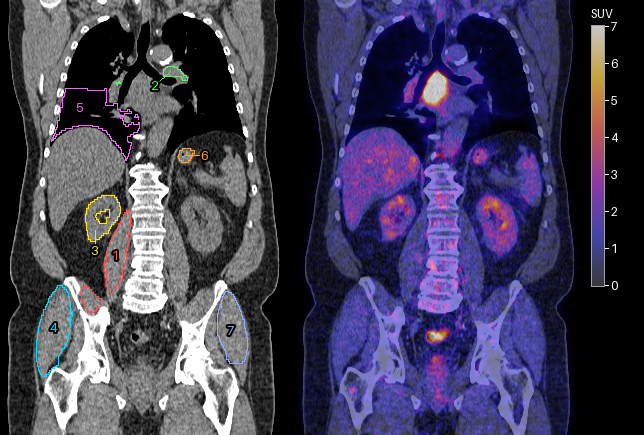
FDG PET/CT, coronal reformat; left: CT; right: fused PET/CT.
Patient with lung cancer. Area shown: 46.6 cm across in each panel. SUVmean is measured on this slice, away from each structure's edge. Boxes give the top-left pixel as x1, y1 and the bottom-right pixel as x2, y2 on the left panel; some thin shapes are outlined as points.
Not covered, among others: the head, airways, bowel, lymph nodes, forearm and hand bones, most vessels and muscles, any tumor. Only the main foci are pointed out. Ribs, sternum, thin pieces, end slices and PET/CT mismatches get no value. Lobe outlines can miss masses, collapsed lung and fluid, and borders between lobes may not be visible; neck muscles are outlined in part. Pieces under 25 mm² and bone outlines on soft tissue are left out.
The plane lies in the back part of the trunk.
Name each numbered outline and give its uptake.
1: right iliopsoas, SUVmean 1.2
2: pulmonary artery, SUVmean 1.6, below the liver
3: right kidney, SUVmean 2.8, above the liver
4: right gluteus medius, SUVmean 1.3
5: right lower lobe, SUVmean 0.5, well below the liver
6: stomach, SUVmean 3.1, above the liver
7: left gluteus medius, SUVmean 1.3
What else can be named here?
Left adrenal gland: x1=178 y1=174 x2=184 y2=185
Right adrenal gland: x1=120 y1=178 x2=122 y2=181
Left kidney: x1=181 y1=195 x2=222 y2=252; SUVmean 2.9, above the liver
Liver: x1=47 y1=127 x2=124 y2=230; SUVmean 2.3
Left lower lobe: x1=167 y1=69 x2=244 y2=151; SUVmean 0.5, well below the liver
Right middle lobe: x1=65 y1=79 x2=109 y2=89
Left upper lobe: x1=163 y1=15 x2=227 y2=93; SUVmean 0.5, well below the liver
Right upper lobe: x1=68 y1=21 x2=133 y2=81; SUVmean 0.5, well below the liver
Spleen: x1=194 y1=146 x2=246 y2=205; SUVmean 1.8, below the liver
Left atrium: x1=138 y1=99 x2=161 y2=113
Aorta: x1=147 y1=118 x2=172 y2=156 and x1=151 y1=45 x2=171 y2=61; SUVmean 1.6, below the liver
Portal and splenic vein: x1=210 y1=169 x2=213 y2=173
Left gluteus minimus: x1=205 y1=319 x2=224 y2=365; SUVmean 1.3
Right gluteus minimus: outline 76,319 79,319 83,326 84,336 81,348 69,363 59,366 70,346; SUVmean 1.4
Left iliopsoas: outline 167,212 169,212 177,229 186,259 187,275 183,292 184,303 189,304 194,296 201,291 208,291 213,294 211,303 194,321 187,321 182,318 178,302 170,290 170,281 168,280 167,266 165,265 165,253 167,251 163,245 165,243 165,232 167,231 167,227 163,224 163,217; SUVmean 1.2
Left ilium and acetabulum: outline 219,279 224,281 225,290 213,310 209,313 202,341 205,350 209,352 208,357 192,357 181,364 181,370 191,379 192,383 176,381 175,367 182,344 182,322 197,321 210,308 214,301 215,285; SUVmean 1.3
Left inferior pubic (ischiopubic) ramus: x1=158 y1=396 x2=166 y2=410
Right ilium and acetabulum: outline 70,276 75,279 78,285 80,305 90,315 96,315 100,307 105,307 106,323 101,340 103,341 103,350 108,358 108,381 93,381 93,375 98,372 99,367 89,357 80,357 79,355 84,344 85,332 83,321 71,297 71,292 63,284 65,277; SUVmean 1.2
Right inferior pubic (ischiopubic) ramus and ischium: x1=117 y1=396 x2=124 y2=408
Sacrum: x1=123 y1=296 x2=164 y2=312; SUVmean 2.1
Right clavicle: x1=98 y1=0 x2=105 y2=3
Left femur: x1=184 y1=354 x2=237 y2=434; SUVmean 0.9
Right femur: x1=45 y1=356 x2=98 y2=430; SUVmean 1.0
Right humerus: x1=40 y1=0 x2=60 y2=8; SUVmean 1.0
Right scapula: x1=40 y1=75 x2=42 y2=91
Vertebrae (parts of 7 levels): x1=130 y1=163 x2=152 y2=171 and x1=129 y1=171 x2=166 y2=188 and x1=129 y1=189 x2=166 y2=209 and x1=132 y1=214 x2=164 y2=231 and x1=133 y1=234 x2=162 y2=254 and x1=131 y1=257 x2=162 y2=276 and x1=125 y1=276 x2=164 y2=297; SUVmean 2.0
Right ribs: x1=98 y1=17 x2=108 y2=21 and x1=81 y1=26 x2=87 y2=33 and x1=71 y1=41 x2=76 y2=48 and x1=65 y1=56 x2=70 y2=65 and x1=60 y1=73 x2=65 y2=80 and x1=57 y1=88 x2=62 y2=96 and x1=54 y1=105 x2=58 y2=115 and x1=49 y1=124 x2=53 y2=134 and x1=45 y1=148 x2=47 y2=156 and x1=40 y1=178 x2=44 y2=185 and x1=40 y1=210 x2=44 y2=218
Left ribs: x1=184 y1=13 x2=194 y2=18 and x1=203 y1=19 x2=211 y2=23 and x1=215 y1=32 x2=221 y2=36 and x1=223 y1=47 x2=228 y2=55 and x1=228 y1=64 x2=233 y2=72 and x1=232 y1=82 x2=237 y2=91 and x1=236 y1=103 x2=242 y2=113 and x1=243 y1=127 x2=247 y2=136 and x1=248 y1=152 x2=252 y2=160 and x1=252 y1=186 x2=256 y2=194
On PET there is increased uptake at x1=189 y1=204 x2=194 y2=209, x1=196 y1=201 x2=203 y2=211 and x1=205 y1=221 x2=211 y2=228, in or next to the left kidney (highest among them: peak SUV 5.2 in this picture). On PET there is increased uptake at x1=89 y1=219 x2=91 y2=222 and x1=102 y1=197 x2=107 y2=203, in or next to the right kidney (highest among them: peak SUV 5.1 in this picture).
Focal uptake in the chest, near the midline, at x1=125 y1=69 x2=153 y2=102: peak above SUV 7, the top of the scale. There is a focus of increased uptake in the chest, right of the midline (peak SUV 3.4 in this picture), at x1=112 y1=88 x2=115 y2=96.
There is also increased uptake at x1=132 y1=332 x2=152 y2=340 (peak above SUV 7, the top of the scale), outside the named organs. Uptake is also increased at x1=138 y1=358 x2=141 y2=361 (peak SUV 4.5 in this picture).